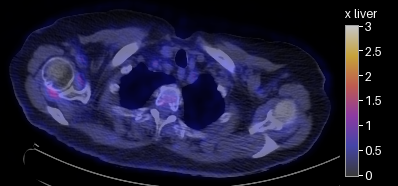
18F-FDG PET/CT, transverse slice; fused image.
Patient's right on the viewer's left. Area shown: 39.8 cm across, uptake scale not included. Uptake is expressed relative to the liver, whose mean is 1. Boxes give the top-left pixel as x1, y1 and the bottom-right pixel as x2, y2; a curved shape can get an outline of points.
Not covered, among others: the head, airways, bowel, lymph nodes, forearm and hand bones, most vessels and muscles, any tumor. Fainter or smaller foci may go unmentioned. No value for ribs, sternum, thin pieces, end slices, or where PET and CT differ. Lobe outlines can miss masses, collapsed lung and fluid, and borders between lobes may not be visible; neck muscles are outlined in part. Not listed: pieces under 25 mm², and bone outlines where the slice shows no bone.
The slice passes through the thoracic inlet.
The left upper lobe is at x1=183 y1=76 x2=222 y2=127, mean uptake 0.2 times the liver's. Right upper lobe, x1=121 y1=68 x2=170 y2=107, mean uptake 0.2 times the liver's. The left thyroid lobe is at x1=186 y1=48 x2=193 y2=53. The right thyroid lobe is at x1=165 y1=46 x2=179 y2=56. Left deep back muscles: x1=162 y1=125 x2=179 y2=143. Right deep back muscles x1=133 y1=119 x2=154 y2=137: mean uptake 0.3 times the liver's. Left clavicle: x1=207 y1=48 x2=234 y2=72. Right clavicle: x1=113 y1=43 x2=136 y2=65. The left humerus is at x1=271 y1=100 x2=296 y2=127, mean uptake 0.2 times the liver's. The right humerus is at x1=42 y1=58 x2=74 y2=94, mean uptake 0.2 times the liver's. The left scapula is at x1=250 y1=111 x2=280 y2=156, mean uptake 0.4 times the liver's. Right scapula at x1=58 y1=84 x2=89 y2=102 and x1=47 y1=107 x2=67 y2=124. Vertebrae (parts of three levels) at x1=160 y1=85 x2=179 y2=93 and x1=155 y1=92 x2=178 y2=110 and x1=151 y1=110 x2=157 y2=115 and x1=136 y1=114 x2=149 y2=120 and x1=154 y1=116 x2=174 y2=133 and x1=174 y1=125 x2=182 y2=136. Right ribs at x1=121 y1=66 x2=131 y2=73 and x1=111 y1=84 x2=119 y2=92 and x1=116 y1=107 x2=149 y2=119. Left ribs at x1=217 y1=80 x2=226 y2=96 and x1=219 y1=113 x2=229 y2=122 and x1=177 y1=119 x2=203 y2=137.